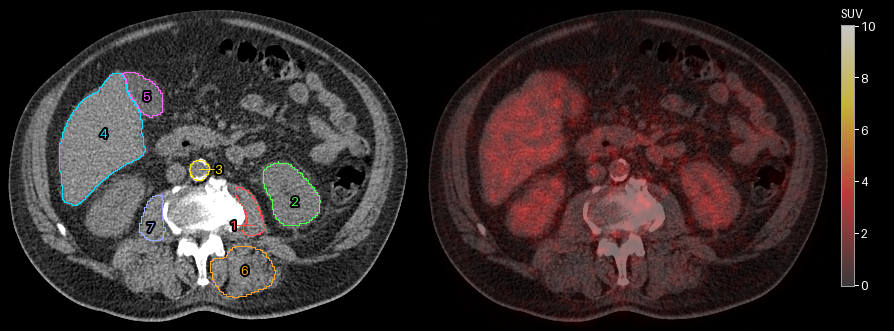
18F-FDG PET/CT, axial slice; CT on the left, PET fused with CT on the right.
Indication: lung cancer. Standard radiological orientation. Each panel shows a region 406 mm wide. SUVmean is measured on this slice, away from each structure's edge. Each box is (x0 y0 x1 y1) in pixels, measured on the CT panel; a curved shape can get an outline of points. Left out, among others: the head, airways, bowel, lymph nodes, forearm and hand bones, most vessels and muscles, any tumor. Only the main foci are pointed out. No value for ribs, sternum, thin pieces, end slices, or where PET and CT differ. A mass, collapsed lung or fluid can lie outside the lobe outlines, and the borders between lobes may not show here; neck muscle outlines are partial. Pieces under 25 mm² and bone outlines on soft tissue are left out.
Abdominal level.
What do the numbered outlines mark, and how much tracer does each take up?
1: left psoas, SUVmean 0.7
2: left kidney, SUVmean 2.0
3: aorta, SUVmean 2.1
4: liver, SUVmean 2.1
5: gallbladder, SUVmean 1.8
6: left deep back muscles, SUVmean 0.8
7: right psoas, SUVmean 1.0
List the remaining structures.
Right kidney: (87 178 145 235); SUVmean 2.3
Pancreas: (183 126 220 146); SUVmean 1.3
Inferior vena cava: (166 163 186 182); SUVmean 1.8
Right deep back muscles: (127 253 194 296); SUVmean 0.6
Vertebrae (parts of two levels): (190 188 236 230) and (210 235 224 256) and (177 238 184 254) and (184 241 215 283); SUVmean 1.0
Right rib: (58 224 63 232)